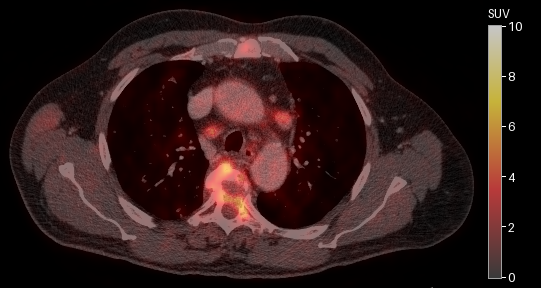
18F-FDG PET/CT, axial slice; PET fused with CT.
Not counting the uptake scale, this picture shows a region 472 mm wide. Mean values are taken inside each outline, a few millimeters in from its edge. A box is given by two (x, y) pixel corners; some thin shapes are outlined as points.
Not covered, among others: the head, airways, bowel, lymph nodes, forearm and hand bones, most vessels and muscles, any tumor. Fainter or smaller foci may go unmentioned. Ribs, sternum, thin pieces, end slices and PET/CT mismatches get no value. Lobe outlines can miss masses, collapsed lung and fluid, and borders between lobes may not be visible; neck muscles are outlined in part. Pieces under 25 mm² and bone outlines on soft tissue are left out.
The slice passes through the chest.
The left lower lobe is at (257, 190)-(328, 229), SUVmean 0.8. Right lower lobe (141, 182)-(202, 219): SUVmean 0.9. The left upper lobe is at (281, 62)-(365, 210), SUVmean 0.7. The right upper lobe is at (109, 60)-(207, 206), SUVmean 0.6. The aorta is at (217, 80)-(263, 122) and (250, 143)-(286, 190), SUVmean 1.9. Left deep back muscles (232, 228)-(266, 252): SUVmean 1.0. The right deep back muscles are at (187, 225)-(222, 249), SUVmean 1.1. The left scapula is at outline (395, 177) (403, 179) (406, 183) (387, 197) (373, 217) (356, 229) (341, 234) (335, 246) (319, 245) (332, 241) (341, 232) (356, 227) (369, 217) (381, 205). Right scapula at outline (65, 163) (72, 165) (74, 179) (85, 199) (134, 238) (123, 238) (115, 224) (101, 217) (83, 201) (76, 185) (59, 170). The sternum is at (232, 37)-(262, 57). Vertebrae (parts of two levels) (222, 168)-(247, 187) and outline (219, 168) (223, 170) (221, 187) (225, 191) (244, 193) (244, 212) (260, 224) (260, 233) (246, 224) (239, 224) (227, 233) (215, 221) (195, 224) (196, 219) (211, 215) (215, 210) (216, 191) (208, 181): no mean, as the focus overlaps it. Right ribs: (174, 48)-(196, 59) and (112, 68)-(139, 98) and (100, 133)-(109, 167) and outline (118, 196) (142, 211) (150, 218) (153, 225) (147, 226) (133, 219) (121, 206) and (188, 198)-(212, 224). The left ribs are at (352, 88)-(370, 122) and (352, 162)-(370, 198) and (247, 203)-(274, 232) and (280, 225)-(328, 238).
An area of increased uptake lies at the edge of the spine, covering (207, 158)-(249, 218); peak SUV 6.0 in this picture. There is a focus of increased uptake at the edge of the spine (peak SUV 4.5 in this picture), at (235, 171)-(246, 184). There is a focus of increased uptake in the chest, right of the midline (peak SUV 4.4 in this picture), at (207, 126)-(216, 135). A focus of increased uptake lies in the chest, left of the midline, at (273, 112)-(288, 121); peak SUV 3.9 in this picture. At the edge of a vertebra, degenerative change or muscle can take up FDG; infection, inflammation or a tumor can look the same.